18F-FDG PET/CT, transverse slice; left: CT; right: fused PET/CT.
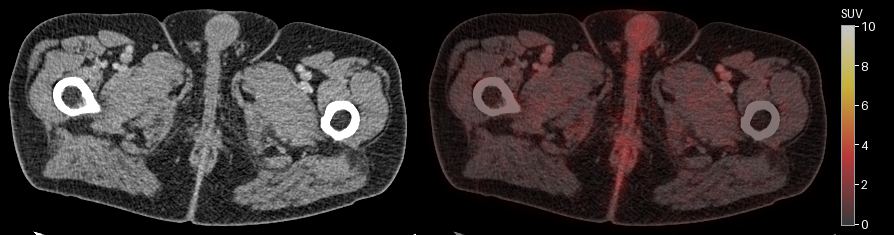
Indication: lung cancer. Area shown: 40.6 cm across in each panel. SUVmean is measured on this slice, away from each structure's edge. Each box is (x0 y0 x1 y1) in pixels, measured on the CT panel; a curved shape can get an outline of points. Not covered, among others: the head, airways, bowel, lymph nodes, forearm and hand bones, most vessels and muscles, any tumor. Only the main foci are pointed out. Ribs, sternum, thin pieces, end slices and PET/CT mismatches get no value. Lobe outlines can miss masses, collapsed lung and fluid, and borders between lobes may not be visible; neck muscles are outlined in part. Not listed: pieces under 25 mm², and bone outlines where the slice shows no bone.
Level of the upper thighs, below the pelvic bones.
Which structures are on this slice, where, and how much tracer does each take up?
The left gluteus maximus is at (239 154 362 207), SUVmean about 0.5. The right gluteus maximus is at (52 134 154 191), SUVmean about 0.5. The left femur is at (321 100 359 139), SUVmean about 0.4. Right femur, (53 77 100 115), SUVmean about 0.7.